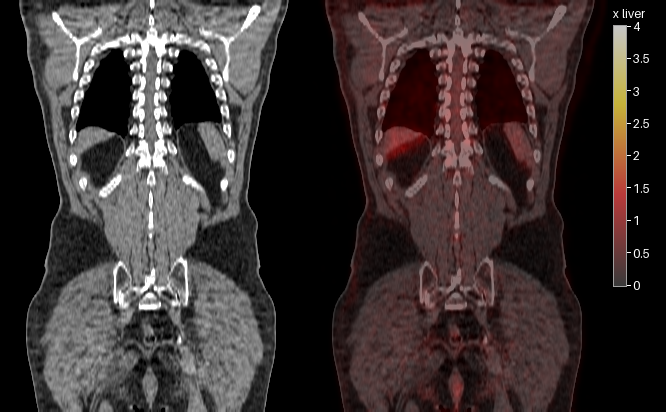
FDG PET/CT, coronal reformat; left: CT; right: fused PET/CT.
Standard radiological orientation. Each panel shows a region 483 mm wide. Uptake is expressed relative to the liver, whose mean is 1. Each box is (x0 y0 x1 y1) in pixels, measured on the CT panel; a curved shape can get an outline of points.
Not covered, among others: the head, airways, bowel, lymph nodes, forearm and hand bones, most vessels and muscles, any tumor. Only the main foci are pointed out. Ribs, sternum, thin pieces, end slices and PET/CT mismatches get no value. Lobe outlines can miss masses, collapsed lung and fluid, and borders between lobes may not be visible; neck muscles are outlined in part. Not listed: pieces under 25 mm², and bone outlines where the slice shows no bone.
The plane lies in the back part of the trunk.
[{"structure": "liver", "location": "(77 128 110 152)", "uptake": "here 0.9 times the whole liver's mean"}, {"structure": "left lower lobe", "location": "(170 50 220 127)", "uptake": "mean uptake 0.4 times the liver's"}, {"structure": "right lower lobe", "location": "(77 53 131 136)", "uptake": "mean uptake 0.4 times the liver's"}, {"structure": "right upper lobe", "location": "(111 50 117 52)"}, {"structure": "spleen", "location": "(197 122 226 168)", "uptake": "mean uptake 0.6 times the liver's"}, {"structure": "left deep back muscles", "location": "(154 175 198 286) and (154 0 176 33)", "uptake": "mean uptake 0.3 times the liver's"}, {"structure": "right deep back muscles", "location": "(102 169 148 286) and (127 0 147 36)", "uptake": "mean uptake 0.2 times the liver's"}, {"structure": "left gluteus maximus", "location": "(195 265 257 411)", "uptake": "mean uptake 0.2 times the liver's"}, {"structure": "right gluteus maximus", "location": "(48 262 130 411)", "uptake": "mean uptake 0.2 times the liver's"}, {"structure": "left ilium", "location": "(168 256 188 305)", "uptake": "mean uptake 0.3 times the liver's"}, {"structure": "left hip bone", "location": "(177 337 180 342)"}, {"structure": "right ilium", "location": "(113 262 130 302)", "uptake": "mean uptake 0.3 times the liver's"}, {"structure": "sacrum", "location": "outline 147,278 153,278 153,283 149,283 146,289 139,293 139,296 131,299 128,305 124,305 123,308 119,302 121,293 126,293 129,287 144,287 and (154 284 179 305) and (139 293 160 308)", "uptake": "mean uptake 0.3 times the liver's"}, {"structure": "left scapula", "location": "outline 252,6 259,6 258,15 239,34 237,40 233,40 229,44 227,80 224,80 222,75 227,61 224,44 221,40 215,40 214,36 205,36 202,31 214,31 215,34 218,31 221,37 226,37 227,41 228,37 234,37 236,31 237,34 241,30", "uptake": "mean uptake 0.2 times the liver's"}, {"structure": "right scapula", "location": "outline 53,12 55,12 56,16 59,16 63,27 66,28 68,33 72,37 77,37 78,41 79,37 82,41 83,37 87,37 88,34 94,34 100,28 98,36 92,36 91,40 86,40 79,47 77,80 73,77 77,61 75,44 70,40 69,34 61,30 59,25 56,24"}, {"structure": "vertebrae (parts of 15 levels)", "location": "(150 0 153 8) and (149 16 153 27) and (147 28 156 36) and (131 34 172 49) and (137 47 147 58) and (156 47 165 55) and (141 59 145 71) and (157 62 160 71) and (140 78 145 90) and (155 78 158 90) and (138 94 144 105) and (154 94 158 105) and (139 109 143 121) and (154 109 158 118) and (156 122 161 136) and (139 125 143 136) and (135 140 150 168) and (153 140 166 164) and (136 162 141 171) and (162 162 166 174) and (147 172 155 183) and (149 190 152 205) and (148 212 153 227) and (152 268 153 274)"}, {"structure": "right ribs", "location": "outline 118,37 130,37 130,40 128,43 123,43 122,46 106,46 105,49 99,49 98,52 94,52 93,55 91,55 94,47 98,47 99,44 110,44 111,41 117,41 and (124 50 134 55) and (84 59 92 71) and (130 62 139 68) and (133 75 139 83) and (80 78 89 86) and (74 91 82 102) and (133 91 138 99) and (72 106 78 118) and (133 106 137 118) and (131 125 136 133) and (69 131 75 143) and (127 147 134 155) and (70 153 75 164) and (99 175 120 196) and (80 178 85 189)"}, {"structure": "left ribs", "location": "outline 175,34 181,34 182,37 188,37 189,41 201,41 202,44 206,44 210,52 207,52 206,49 200,49 199,46 192,46 191,43 179,43 178,40 175,40 and (168 50 178 55) and (207 59 215 68) and (162 62 172 71) and (212 75 221 86) and (161 78 169 86) and (216 91 225 99) and (159 91 165 102) and (221 106 228 118) and (160 106 166 114) and (224 125 230 136) and (162 125 169 133) and (167 144 176 152) and (228 150 233 161) and (183 175 201 189) and (221 181 227 189)"}]